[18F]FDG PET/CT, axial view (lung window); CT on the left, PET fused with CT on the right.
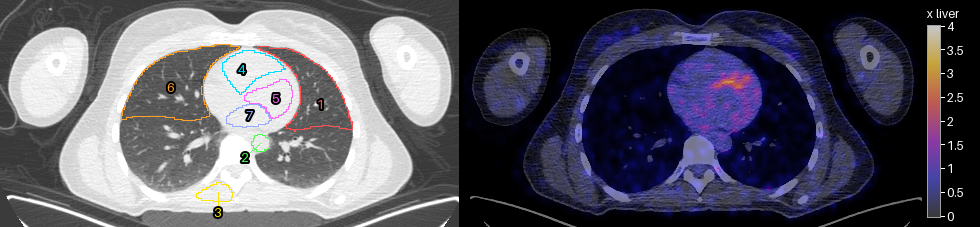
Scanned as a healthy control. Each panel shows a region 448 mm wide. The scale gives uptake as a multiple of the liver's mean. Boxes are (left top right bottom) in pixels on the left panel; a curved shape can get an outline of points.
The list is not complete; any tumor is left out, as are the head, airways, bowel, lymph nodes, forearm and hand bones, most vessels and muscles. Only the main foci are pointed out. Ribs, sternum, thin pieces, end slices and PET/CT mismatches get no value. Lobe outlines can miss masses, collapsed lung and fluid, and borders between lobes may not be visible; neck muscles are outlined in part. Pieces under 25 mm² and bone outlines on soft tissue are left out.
Thoracic level.
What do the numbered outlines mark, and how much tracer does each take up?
1: left upper lobe, mean uptake 0.2 times the liver's
2: aorta, mean uptake 0.8 times the liver's
3: right deep back muscles, mean uptake 0.4 times the liver's
4: right ventricle, mean uptake 0.8 times the liver's
5: left ventricle, mean uptake 1.0 times the liver's
6: right middle lobe, mean uptake 0.2 times the liver's
7: left atrium, mean uptake 0.8 times the liver's
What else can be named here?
Left lower lobe: (256 126 352 188); mean uptake 0.3 times the liver's
Right lower lobe: (119 115 226 192); mean uptake 0.3 times the liver's
Myocardium: outline 282,70 291,73 297,81 300,101 294,115 286,123 275,126 272,119 283,115 292,103 290,82 279,78 266,86 246,90 256,79; peak uptake 2.9 times the liver's mean
Right atrium: (202 75 240 115); mean uptake 0.8 times the liver's
Left deep back muscles: (241 182 283 201); mean uptake 0.2 times the liver's
Left humerus: (397 45 416 69); mean uptake 0.1 times the liver's
Right humerus: (46 52 66 74); mean uptake 0.4 times the liver's
Left scapula: (336 196 344 203)
Sternum: (216 33 250 44)
Vertebrae (parts of two levels): (219 136 251 166) and (241 170 249 175) and (221 172 229 175) and (221 176 251 192)
Right ribs: (129 65 143 83) and (118 96 124 112) and (113 124 118 141) and (118 153 126 174) and (203 162 221 184) and (141 187 167 200)
Left ribs: (324 65 337 80) and (344 95 351 109) and (353 122 358 137) and (346 150 354 169) and (250 161 271 183) and (307 179 332 197)